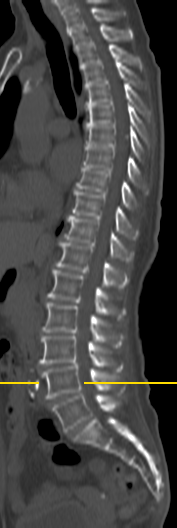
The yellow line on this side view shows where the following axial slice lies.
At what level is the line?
The slice is at L4.
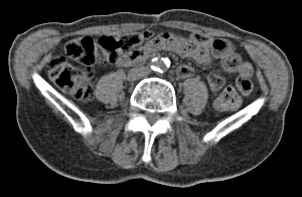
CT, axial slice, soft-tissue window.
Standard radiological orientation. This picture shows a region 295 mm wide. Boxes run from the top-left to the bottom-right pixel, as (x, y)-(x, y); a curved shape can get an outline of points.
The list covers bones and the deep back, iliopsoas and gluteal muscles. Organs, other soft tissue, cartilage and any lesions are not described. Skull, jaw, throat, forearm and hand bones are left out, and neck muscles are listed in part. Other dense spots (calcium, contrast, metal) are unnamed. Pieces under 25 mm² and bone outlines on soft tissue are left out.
The L4 vertebra is at (131, 78)-(175, 111) and outline (140, 118) (151, 127) (157, 122) (165, 122) (165, 132) (159, 132) (153, 138) (148, 160) (143, 160) (145, 133) (133, 129). The part of L5 is at (125, 119)-(136, 129). The left ilium is at outline (259, 98) (264, 98) (264, 101) (255, 114) (218, 140) (212, 143) (203, 141) (206, 133) (220, 122). The right ilium is at outline (34, 72) (88, 119) (92, 131) (83, 135) (74, 129) (71, 121) (37, 88) (32, 80). Left deep back muscles: (154, 132)-(201, 169). The right deep back muscles are at (91, 122)-(142, 165). Right gluteus medius: (46, 101)-(56, 112). Left psoas: (182, 78)-(205, 112). Right psoas: (94, 72)-(125, 104).